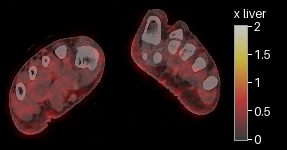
FDG PET/CT, axial view; fused image.
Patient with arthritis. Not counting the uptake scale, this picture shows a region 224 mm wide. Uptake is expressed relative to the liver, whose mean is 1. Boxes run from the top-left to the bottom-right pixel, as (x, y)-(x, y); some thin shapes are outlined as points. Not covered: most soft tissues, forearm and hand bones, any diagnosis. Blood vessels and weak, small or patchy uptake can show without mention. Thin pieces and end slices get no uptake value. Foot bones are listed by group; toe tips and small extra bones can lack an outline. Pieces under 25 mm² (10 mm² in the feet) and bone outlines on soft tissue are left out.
The slice passes through the ankles or feet.
Structures:
Left metatarsals: (170, 38)-(195, 59) and (204, 75)-(216, 89) and (193, 57)-(206, 71) and (153, 52)-(161, 62) and (144, 52)-(147, 57); about 0.1 x liver
Right metatarsals: (74, 43)-(98, 69) and (16, 81)-(26, 99) and (55, 44)-(66, 57) and (28, 64)-(37, 79) and (41, 54)-(49, 65); about 0.1 x liver
Left toe bones: (142, 12)-(161, 42) and (171, 26)-(183, 39); about 0.1 x liver